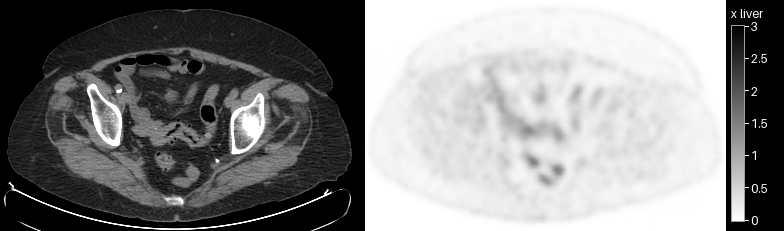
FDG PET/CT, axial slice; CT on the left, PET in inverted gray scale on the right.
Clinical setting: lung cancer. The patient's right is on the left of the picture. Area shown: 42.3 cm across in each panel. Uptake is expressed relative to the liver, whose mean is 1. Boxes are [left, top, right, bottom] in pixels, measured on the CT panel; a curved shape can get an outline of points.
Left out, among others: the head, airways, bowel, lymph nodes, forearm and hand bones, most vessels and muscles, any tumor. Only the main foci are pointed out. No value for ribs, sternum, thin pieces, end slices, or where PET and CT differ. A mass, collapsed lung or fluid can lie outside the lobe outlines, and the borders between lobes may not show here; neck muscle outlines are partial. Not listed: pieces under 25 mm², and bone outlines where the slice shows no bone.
The slice passes through the pelvis.
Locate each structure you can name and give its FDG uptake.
The left external iliac or femoral artery is at [230, 89, 238, 96]. Right external iliac artery: [115, 84, 121, 92]. The left external iliac or femoral vein is at [224, 94, 234, 107]. The right external iliac vein is at [121, 93, 129, 103]. The left gluteus maximus is at outline 292,149 297,154 290,166 217,201 203,204 194,201 225,172 249,161, mean uptake 0.2 times the liver's. Right gluteus maximus outline 63,140 87,148 126,169 155,195 156,203 142,203 74,172 60,155 58,146: mean uptake 0.3 times the liver's. Left gluteus medius, [267, 100, 304, 154], mean uptake 0.3 times the liver's. Right gluteus medius, [52, 93, 83, 144], mean uptake 0.4 times the liver's. Left gluteus minimus outline 276,98 280,100 285,111 284,123 268,143 257,147 274,117: mean uptake 0.3 times the liver's. Right gluteus minimus outline 72,86 77,88 83,111 99,139 90,136 71,112 69,92: mean uptake 0.4 times the liver's. Left iliopsoas [231, 79, 272, 108]: mean uptake 0.3 times the liver's. The right iliopsoas is at outline 86,75 94,76 107,84 121,97 123,101 121,107 115,106 93,84 86,82 84,80, mean uptake 0.5 times the liver's. The left ilium and acetabulum are at [231, 94, 264, 153], mean uptake 0.3 times the liver's. The right ilium is at [87, 85, 121, 145], mean uptake 0.5 times the liver's. The coccyx or lowest sacrum is at [165, 197, 182, 204].